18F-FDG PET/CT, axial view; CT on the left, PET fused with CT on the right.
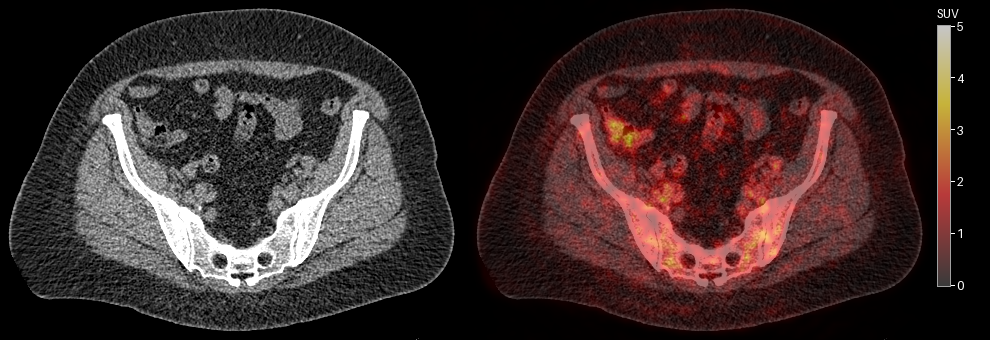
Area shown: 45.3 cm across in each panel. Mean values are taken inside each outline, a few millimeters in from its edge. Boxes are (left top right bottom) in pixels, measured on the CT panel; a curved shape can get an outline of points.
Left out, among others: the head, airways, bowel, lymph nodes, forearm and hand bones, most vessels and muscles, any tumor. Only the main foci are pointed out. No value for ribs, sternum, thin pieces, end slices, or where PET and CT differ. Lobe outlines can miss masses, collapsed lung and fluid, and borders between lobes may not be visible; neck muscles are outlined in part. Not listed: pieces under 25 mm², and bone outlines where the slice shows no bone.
Pelvic level.
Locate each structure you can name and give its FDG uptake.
[{"structure": "left iliac artery", "location": "(301 158 316 166)"}, {"structure": "right iliac artery", "location": "(186 190 192 197)"}, {"structure": "left iliac vein", "location": "(281 184 299 199)", "uptake": "mean SUV 1.6"}, {"structure": "right iliac vein", "location": "(195 185 206 197)"}, {"structure": "left gluteus maximus", "location": "outline 392,223 399,223 402,229 391,245 312,279 300,279 301,272 321,256", "uptake": "mean SUV 0.6"}, {"structure": "right gluteus maximus", "location": "outline 78,213 164,260 179,264 188,273 191,285 172,282 148,269 96,251 76,228", "uptake": "mean SUV 0.7"}, {"structure": "left gluteus medius", "location": "(320 132 399 245)", "uptake": "mean SUV 0.7"}, {"structure": "right gluteus medius", "location": "(76 143 163 245)", "uptake": "mean SUV 0.7"}, {"structure": "left gluteus minimus", "location": "outline 366,127 369,130 369,138 365,163 356,182 343,191 354,175 360,160"}, {"structure": "right gluteus minimus", "location": "outline 104,135 112,139 123,174 146,205 116,185 107,163", "uptake": "mean SUV 0.7"}, {"structure": "left iliopsoas muscle", "location": "(295 114 354 195)", "uptake": "mean SUV 0.9"}, {"structure": "right iliopsoas muscle", "location": "(129 139 180 195)", "uptake": "mean SUV 0.9"}, {"structure": "left iliac bone", "location": "outline 355,110 368,113 360,133 356,166 326,204 316,240 305,259 293,266 300,203 333,183 343,169 354,142", "uptake": "mean SUV 1.6"}, {"structure": "right iliac bone", "location": "outline 113,113 120,115 125,142 137,174 153,190 179,206 189,243 186,266 170,248 152,204 130,183 121,166 113,133 103,122 104,116", "uptake": "mean SUV 1.6"}, {"structure": "sacrum", "location": "(180 204 300 291)", "uptake": "mean SUV 1.9"}]